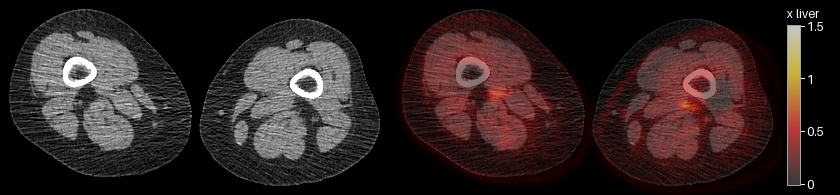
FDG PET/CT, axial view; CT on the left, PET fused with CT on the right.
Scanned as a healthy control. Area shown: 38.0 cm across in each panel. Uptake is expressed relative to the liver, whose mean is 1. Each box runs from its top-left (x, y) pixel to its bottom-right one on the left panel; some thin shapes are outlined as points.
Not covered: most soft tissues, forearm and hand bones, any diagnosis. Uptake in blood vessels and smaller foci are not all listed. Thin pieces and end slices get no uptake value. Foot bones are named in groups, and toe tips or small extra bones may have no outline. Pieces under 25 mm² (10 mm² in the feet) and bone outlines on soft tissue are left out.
Thigh level.
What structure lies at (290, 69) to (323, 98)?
Left femur, mean uptake 0.3 times the liver's.
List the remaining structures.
Right femur: (62, 56) to (96, 87); mean uptake 0.1 times the liver's